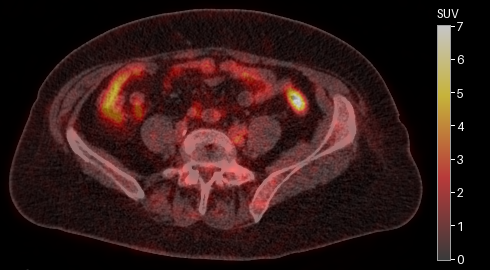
18F-FDG PET/CT, axial view; fused image.
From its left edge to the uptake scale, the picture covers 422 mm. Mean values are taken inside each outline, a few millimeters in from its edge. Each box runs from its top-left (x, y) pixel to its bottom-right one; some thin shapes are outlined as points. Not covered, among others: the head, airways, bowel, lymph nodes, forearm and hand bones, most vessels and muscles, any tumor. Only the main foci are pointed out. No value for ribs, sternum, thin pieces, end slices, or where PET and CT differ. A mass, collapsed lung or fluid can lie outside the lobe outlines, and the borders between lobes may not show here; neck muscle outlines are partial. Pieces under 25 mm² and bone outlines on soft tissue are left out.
Pelvis.
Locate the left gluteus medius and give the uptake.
Outline (348, 145) (353, 150) (352, 160) (341, 174) (281, 203) (272, 201) (283, 185) (300, 170); SUVmean about 0.6.
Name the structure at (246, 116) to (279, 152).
Left psoas, SUVmean about 1.0.
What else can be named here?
Left iliacus: outline (326, 110) (332, 113) (332, 121) (318, 148) (279, 168) (269, 168) (269, 164) (291, 145) (313, 134); SUVmean about 0.8
Right psoas: (142, 116) to (175, 152); SUVmean about 0.9
Left iliac artery: (236, 124) to (247, 134)
Right iliac artery: (176, 121) to (187, 132)
Left iliac vein: (229, 130) to (244, 146)
Right ilium: outline (68, 125) (89, 149) (138, 182) (144, 197) (138, 200) (129, 197) (101, 169) (80, 157) (66, 138); SUVmean about 1.0
Left deep back muscles: (209, 195) to (245, 228); SUVmean about 0.8
Vertebra: (185, 130) to (230, 149) and (184, 169) to (196, 183)
Right iliac vein: (176, 129) to (184, 140)
Sacrum: (193, 148) to (223, 170) and (217, 171) to (248, 183) and (199, 188) to (207, 212) and (177, 169) to (190, 183); SUVmean about 1.2
Left ilium: outline (336, 93) (352, 105) (355, 122) (352, 141) (292, 172) (273, 193) (259, 220) (254, 221) (249, 204) (259, 185) (272, 172) (315, 152) (325, 140) (333, 121) (333, 96); SUVmean about 1.5
Right gluteus medius: outline (77, 159) (93, 165) (118, 185) (118, 188) (105, 188) (83, 175) (75, 164); SUVmean about 0.5
Right deep back muscles: (146, 187) to (198, 223); SUVmean about 0.9
Further areas of uptake in the abdomen or pelvis: (288, 89) to (303, 109) and (103, 81) to (119, 112); highest among them: peak over SUV 7, where the scale ends.